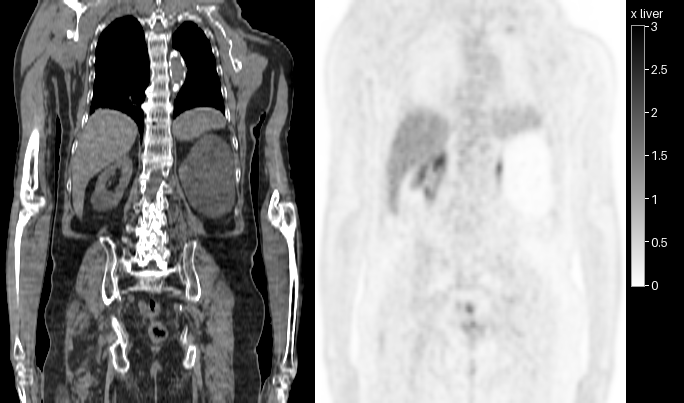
PET/CT with FDG, coronal view; CT on the left, PET in inverted gray scale on the right.
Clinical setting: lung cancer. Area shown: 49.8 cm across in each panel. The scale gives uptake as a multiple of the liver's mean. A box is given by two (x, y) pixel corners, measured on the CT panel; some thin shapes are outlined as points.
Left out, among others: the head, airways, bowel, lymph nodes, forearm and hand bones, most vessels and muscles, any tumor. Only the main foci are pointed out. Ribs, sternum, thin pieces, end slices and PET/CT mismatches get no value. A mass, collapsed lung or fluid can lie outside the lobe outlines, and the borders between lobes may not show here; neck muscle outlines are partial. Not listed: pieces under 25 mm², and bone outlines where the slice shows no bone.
The plane lies in the back part of the trunk.
Anatomy and uptake:
- Left kidney: (180, 162)-(188, 177)
- Right kidney: (92, 156)-(132, 208); about 0.8 x liver
- Liver: (72, 109)-(137, 211); here 1.0 times the whole liver's mean
- Lower lobe of the left lung: (172, 22)-(224, 118); about 0.2 x liver
- Lower lobe of the right lung: (90, 31)-(149, 136); about 0.3 x liver
- Upper lobe of the right lung: (94, 16)-(141, 83); about 0.2 x liver
- Spleen: (172, 109)-(224, 140); about 0.7 x liver
- Aorta: (168, 50)-(186, 90); about 0.6 x liver
- Left paraspinal muscles: (167, 209)-(185, 249) and (162, 0)-(180, 15); about 0.4 x liver
- Right paraspinal muscles: (137, 0)-(154, 15); about 0.4 x liver
- Left gluteus maximus: (206, 284)-(235, 402); about 0.3 x liver
- Right gluteus maximus: (67, 303)-(85, 336) and (76, 372)-(91, 399)
- Left gluteus medius: (195, 247)-(219, 293); about 0.3 x liver
- Right gluteus medius: (76, 241)-(104, 302); about 0.3 x liver
- Right psoas muscle: (129, 181)-(136, 202)
- Left iliac bone: (183, 241)-(200, 299); about 0.3 x liver
- Left pelvic bone: (181, 328)-(195, 368)
- Right iliac bone: (100, 237)-(116, 305); about 0.4 x liver
- Right pelvic bone: (110, 319)-(129, 374); about 0.3 x liver
- Sacrum: (113, 256)-(186, 296); about 0.3 x liver
- Left humerus: (269, 191)-(281, 221); about 0.2 x liver
- Right humerus: (20, 128)-(44, 208); about 0.1 x liver
- Left scapula: outline (198, 6) (213, 6) (210, 18) (216, 19) (226, 36) (230, 37) (230, 55) (240, 62) (239, 71) (234, 71) (229, 55) (229, 41) (223, 36) (218, 25) (211, 21) (207, 12) (199, 11)
- Right scapula: outline (64, 0) (77, 0) (78, 3) (97, 3) (98, 0) (109, 0) (109, 2) (86, 6) (85, 11) (79, 16) (77, 22) (77, 40) (73, 40) (72, 36) (68, 36) (67, 31) (75, 30) (77, 16) (72, 6) (67, 5)
- Vertebrae (parts of 17 levels): (157, 0)-(159, 5) and (153, 9)-(163, 18) and (161, 16)-(177, 27) and (146, 19)-(155, 33) and (148, 34)-(166, 52) and (149, 50)-(166, 65) and (151, 66)-(167, 77) and (151, 78)-(168, 90) and (149, 94)-(170, 108) and (145, 106)-(170, 121) and (146, 125)-(170, 140) and (143, 141)-(172, 158) and (140, 159)-(171, 177) and (140, 181)-(145, 193) and (156, 181)-(171, 208) and (134, 197)-(160, 227) and (161, 197)-(167, 208) and (162, 212)-(166, 224) and (126, 216)-(163, 243) and (135, 231)-(166, 258) and (165, 231)-(167, 243) and outline (136, 247) (138, 247) (139, 255) (142, 259) (150, 259) (150, 265) (140, 265) (139, 258) (137, 261) (132, 261) (128, 255) (124, 255) (124, 250) (127, 250) (130, 256) (135, 256) and (155, 256)-(165, 268); about 0.6 x liver
- Right ribs: (139, 19)-(144, 24) and (95, 25)-(103, 33) and (91, 41)-(95, 49) and (89, 56)-(94, 65) and (89, 72)-(94, 80) and (87, 91)-(92, 102) and (82, 116)-(86, 124) and (72, 141)-(76, 152) and (67, 181)-(70, 190)
- Left ribs: (177, 12)-(200, 24) and (167, 31)-(170, 40) and (205, 31)-(212, 40) and (212, 47)-(218, 55) and (217, 66)-(221, 74) and (222, 87)-(226, 96) and (225, 109)-(229, 121) and (233, 137)-(237, 149) and (236, 169)-(240, 180)
Increased uptake in or close to the right kidney lies at (121, 159)-(126, 165); up to 2.1 x liver.